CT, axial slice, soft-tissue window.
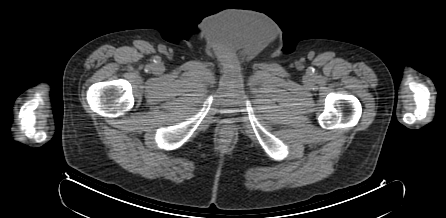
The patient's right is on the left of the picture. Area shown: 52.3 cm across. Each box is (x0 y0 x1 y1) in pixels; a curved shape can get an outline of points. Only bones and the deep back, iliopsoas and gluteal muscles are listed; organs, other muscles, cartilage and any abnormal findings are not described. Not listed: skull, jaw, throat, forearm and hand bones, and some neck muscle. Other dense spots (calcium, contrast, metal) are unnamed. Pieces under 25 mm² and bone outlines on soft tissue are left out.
Pelvis.
Left ischiopubic ramus and ischium at outline 247,100 258,122 287,147 287,154 282,159 271,157 260,144 245,109. Right ischiopubic ramus and ischium: outline 210,96 212,100 209,109 188,138 178,147 160,148 155,139 157,130 186,121 202,108. The left femur is at (319 92 361 129). The right femur is at (85 79 133 117). The left gluteus maximus is at (247 140 344 189). Right gluteus maximus: (97 126 192 180). Right iliopsoas muscle: (126 70 141 87).